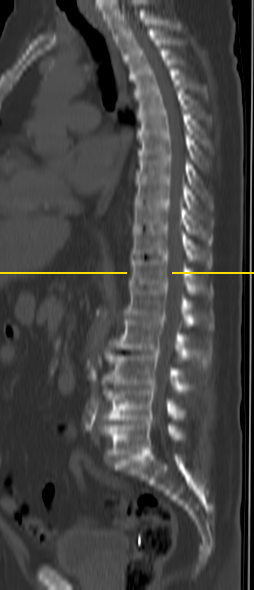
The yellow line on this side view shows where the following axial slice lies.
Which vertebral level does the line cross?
The line runs through the body of T12.
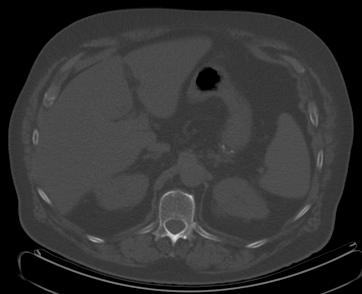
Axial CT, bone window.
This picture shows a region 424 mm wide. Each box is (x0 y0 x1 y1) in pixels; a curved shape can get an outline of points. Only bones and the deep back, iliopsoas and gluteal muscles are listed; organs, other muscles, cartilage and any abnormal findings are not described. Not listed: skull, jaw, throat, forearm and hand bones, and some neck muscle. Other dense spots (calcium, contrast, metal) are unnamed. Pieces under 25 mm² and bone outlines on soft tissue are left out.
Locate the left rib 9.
At (317 151 322 168).
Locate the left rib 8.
At (310 107 317 125).
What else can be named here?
Left rib 11: (247 239 267 247)
Right rib 12: (138 220 157 233)
Right rib 8: (44 94 53 104)
Right paraspinal muscles: (104 237 167 261)
Right rib 11: (86 235 103 242)
Right rib 10: (37 188 49 203)
Left paraspinal muscles: (177 241 242 267)
Left rib 12: (195 224 219 240)
Left rib 10: (294 205 310 220)
T12: (153 190 194 244)
Right rib 9: (33 129 37 144)